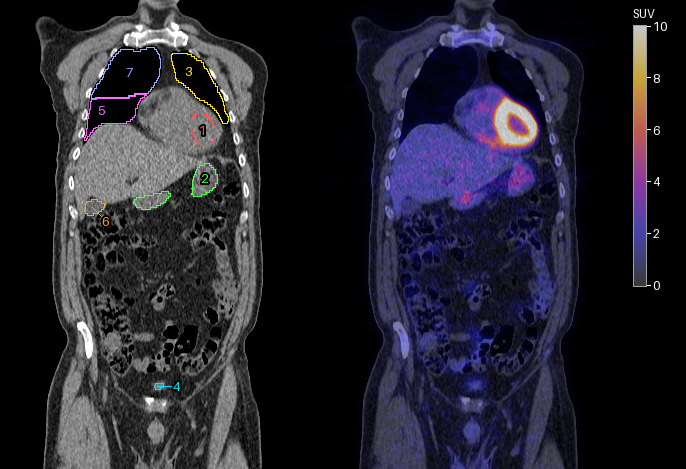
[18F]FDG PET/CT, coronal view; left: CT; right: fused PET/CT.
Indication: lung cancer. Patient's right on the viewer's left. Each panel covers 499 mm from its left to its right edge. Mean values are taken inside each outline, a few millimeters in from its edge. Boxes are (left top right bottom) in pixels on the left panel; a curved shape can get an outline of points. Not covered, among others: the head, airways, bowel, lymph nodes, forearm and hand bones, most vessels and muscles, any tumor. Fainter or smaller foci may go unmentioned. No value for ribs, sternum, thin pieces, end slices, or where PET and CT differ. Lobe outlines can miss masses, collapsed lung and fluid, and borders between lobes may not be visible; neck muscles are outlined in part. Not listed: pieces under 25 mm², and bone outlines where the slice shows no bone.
The plane lies in the front part of the trunk.
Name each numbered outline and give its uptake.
1: left ventricle, SUVmean 6.9
2: stomach, SUVmean 3.1
3: left upper lobe, SUVmean 0.4
4: urinary bladder
5: right middle lobe, SUVmean 0.5
6: gallbladder, SUVmean 1.3
7: right upper lobe, SUVmean 0.4
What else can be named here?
Liver: (74 124 204 218); SUVmean 2.1
Myocardium: outline 193,105 201,105 208,109 220,124 221,130 217,143 207,151 197,151 186,142 183,136 183,114; above SUV 10, the top of the scale
Right atrium: (140 94 152 108) and (140 116 146 123)
Right ventricle: (150 88 196 153); SUVmean 3.4
Right femoral artery: (104 390 105 399)
Right iliopsoas: (90 358 95 380)
Right ilium: (77 321 92 357); SUVmean 1.6
Right pubic bone near the pubic tubercle: (145 398 151 402)
Left clavicle: (171 23 178 31)
Right clavicle: (136 24 142 31)
Sternum: (138 28 174 44)
Right ribs: (124 32 138 44) and (110 49 116 57) and (99 69 103 78) and (86 88 91 97) and (82 111 86 119) and (79 129 83 138) and (73 148 79 158) and (69 176 72 188) and (69 206 76 217)
Left ribs: (174 32 187 46) and (210 71 215 78) and (220 90 227 100) and (229 111 234 121) and (233 133 238 143) and (239 156 243 166) and (244 182 248 196) and (242 212 246 217)